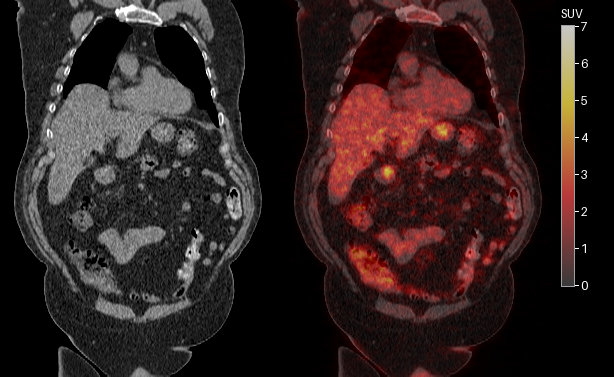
[18F]FDG PET/CT, coronal view; CT on the left, PET fused with CT on the right.
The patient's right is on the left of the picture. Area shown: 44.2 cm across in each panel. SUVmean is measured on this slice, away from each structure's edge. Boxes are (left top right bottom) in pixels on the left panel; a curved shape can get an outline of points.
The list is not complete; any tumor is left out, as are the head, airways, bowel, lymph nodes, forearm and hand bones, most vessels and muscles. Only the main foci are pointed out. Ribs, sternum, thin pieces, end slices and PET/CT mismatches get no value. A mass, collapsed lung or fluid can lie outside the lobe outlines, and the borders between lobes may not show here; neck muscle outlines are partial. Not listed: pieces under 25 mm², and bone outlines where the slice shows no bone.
The plane lies in the middle of the trunk.
On this slice:
- Gallbladder: (86 156 93 164)
- Liver: (47 84 159 203); SUVmean about 2.3
- Right middle lobe: (63 64 111 95); SUVmean about 0.8, well below the liver
- Left upper lobe: (155 26 217 125); SUVmean about 0.3, well below the liver
- Right upper lobe: (73 19 131 67); SUVmean about 0.5, well below the liver
- Stomach: (151 122 174 143); SUVmean about 2.8; in or next to it: peak SUV 4.8 in this picture
- Myocardium: (150 77 192 115); SUVmean about 1.5, below the liver
- Right atrium: (107 77 129 108); SUVmean about 1.2, below the liver
- Left ventricle: (160 83 187 110); SUVmean about 1.8, below the liver
- Right ventricle: (124 68 161 113); SUVmean about 1.6, below the liver
- Aorta: (117 54 137 78); SUVmean about 1.5, below the liver
- Portal and splenic vein: (108 133 117 138)
- Sternum: (124 6 160 25)
- Right ribs: (115 9 118 14) and (94 17 100 23) and (82 34 85 40) and (70 49 75 55) and (63 68 69 74) and (57 84 61 91) and (49 103 54 112) and (47 129 51 136)
- Left ribs: (180 24 185 29) and (193 38 196 42) and (202 51 205 59) and (205 68 210 78) and (211 88 215 97) and (218 113 222 125)